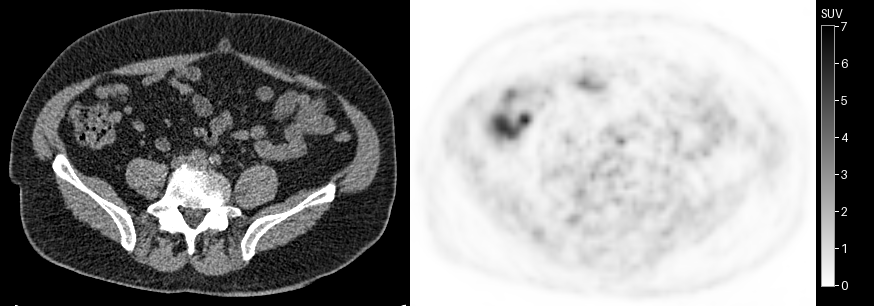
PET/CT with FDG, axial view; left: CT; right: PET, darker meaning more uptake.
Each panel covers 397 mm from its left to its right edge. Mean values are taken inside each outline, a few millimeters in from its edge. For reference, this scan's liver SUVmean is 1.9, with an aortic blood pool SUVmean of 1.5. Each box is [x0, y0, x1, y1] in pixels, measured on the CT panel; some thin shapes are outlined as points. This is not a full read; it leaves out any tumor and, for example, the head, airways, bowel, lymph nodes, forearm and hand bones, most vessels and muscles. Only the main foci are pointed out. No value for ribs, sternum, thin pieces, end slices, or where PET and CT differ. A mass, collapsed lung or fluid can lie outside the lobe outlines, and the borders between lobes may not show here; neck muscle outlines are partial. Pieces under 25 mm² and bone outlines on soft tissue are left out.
The slice passes through the pelvis.
The left common iliac artery is at [210, 153, 221, 164]. Right common iliac artery: [190, 148, 206, 160]. The left common iliac vein is at [190, 161, 207, 166]. Right common iliac vein at [171, 155, 189, 167]. Left deep back muscles [197, 238, 239, 274]: SUVmean 0.7. Right deep back muscles [139, 227, 184, 269]: SUVmean 0.8. Left gluteus medius, [257, 204, 329, 251], SUVmean 0.7. Right gluteus medius outline 57,179 81,191 109,215 118,230 116,238 110,238 80,220 59,194: SUVmean 0.8. Left psoas [234, 165, 275, 206]: SUVmean 1.0. The left iliacus is at [259, 199, 290, 215]. Right psoas, [127, 159, 166, 194], SUVmean 1.0. Right iliacus, outline 79,173 107,182 118,193 122,203 114,203 91,189 83,183, SUVmean 0.7. Left ilium, outline 330,182 335,185 332,200 313,204 268,227 256,241 252,257 244,260 240,244 256,219 283,213, SUVmean 1.1. Right ilium outline 59,153 64,155 83,184 111,204 126,210 135,233 132,251 122,246 119,227 107,211 54,170 53,162: SUVmean 1.2. Vertebra, outline 182,165 188,170 199,171 206,192 218,193 223,199 222,205 239,210 239,215 227,218 224,229 213,221 206,229 197,232 190,254 185,233 176,227 164,229 165,222 148,212 150,205 164,198 174,171, SUVmean 1.2.
There is also increased uptake at [85, 117, 107, 137] and [109, 115, 118, 124] (brightest of these: peak SUV 6.0 in this picture), outside the named organs.